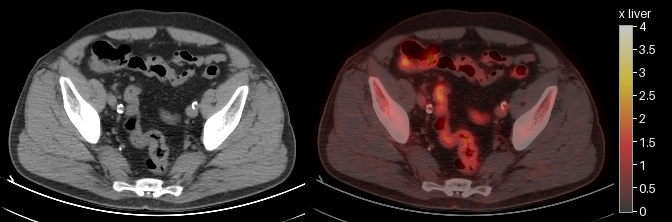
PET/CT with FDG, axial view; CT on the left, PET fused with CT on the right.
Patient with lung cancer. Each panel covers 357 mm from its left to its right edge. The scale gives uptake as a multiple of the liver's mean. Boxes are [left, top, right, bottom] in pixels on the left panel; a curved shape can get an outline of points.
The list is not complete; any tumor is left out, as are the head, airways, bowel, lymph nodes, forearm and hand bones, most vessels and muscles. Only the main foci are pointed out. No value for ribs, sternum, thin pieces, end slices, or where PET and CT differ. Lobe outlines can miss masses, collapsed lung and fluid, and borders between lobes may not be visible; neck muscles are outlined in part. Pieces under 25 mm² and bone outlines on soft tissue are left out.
Pelvic level.
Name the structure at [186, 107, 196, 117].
Left iliac vein.
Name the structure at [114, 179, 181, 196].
Sacrum, mean uptake 0.3 times the liver's.
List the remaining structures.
Left gluteus maximus: [183, 154, 282, 199]; mean uptake 0.2 times the liver's
Right gluteus medius: [26, 81, 85, 157]; mean uptake 0.3 times the liver's
Left iliopsoas: [200, 71, 246, 115]; mean uptake 0.2 times the liver's
Right gluteus maximus: outline 23,136 48,155 90,167 109,183 113,194 101,195 31,170 23,162 19,151; mean uptake 0.3 times the liver's
Left gluteus minimus: outline 257,88 264,93 252,123 237,139 228,141 245,112 251,91; mean uptake 0.2 times the liver's
Left gluteus medius: [215, 91, 279, 164]; mean uptake 0.2 times the liver's
Left ilium: [204, 86, 247, 149]; mean uptake 0.6 times the liver's
Left iliac artery: [192, 102, 197, 107]
Right iliopsoas: [59, 64, 105, 108]; mean uptake 0.3 times the liver's
Right ilium: [59, 77, 99, 142]; mean uptake 0.8 times the liver's
Right iliac artery: [118, 101, 122, 108]
Right gluteus minimus: outline 48,76 55,81 62,106 77,134 69,131 57,119 47,94 45,80; mean uptake 0.3 times the liver's
Right iliac vein: [108, 95, 115, 107]